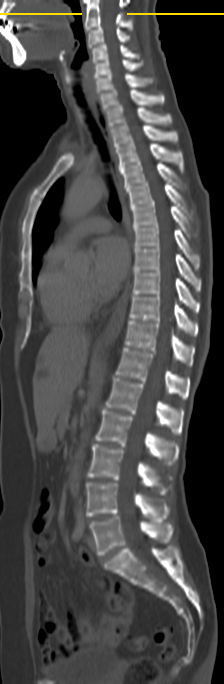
The yellow line on this side view shows where the following axial slice lies.
The line crosses the C2 vertebral body.
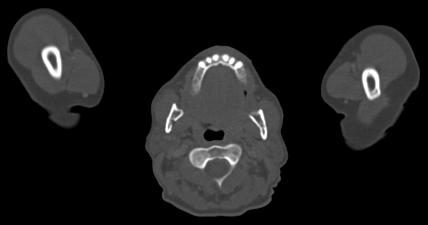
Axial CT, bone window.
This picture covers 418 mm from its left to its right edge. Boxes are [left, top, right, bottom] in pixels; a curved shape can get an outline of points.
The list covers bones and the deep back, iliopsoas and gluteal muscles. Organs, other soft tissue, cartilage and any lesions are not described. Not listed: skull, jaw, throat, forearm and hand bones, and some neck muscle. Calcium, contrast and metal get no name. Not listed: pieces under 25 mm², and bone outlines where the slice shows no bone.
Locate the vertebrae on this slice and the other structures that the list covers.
Structures:
- Part of C1: [190, 154, 193, 163]
- C2 vertebra: [191, 144, 241, 168] and [216, 177, 224, 185]
- Left humerus: [362, 67, 380, 101]
- Right humerus: [42, 44, 62, 81]